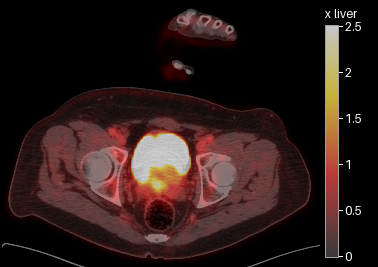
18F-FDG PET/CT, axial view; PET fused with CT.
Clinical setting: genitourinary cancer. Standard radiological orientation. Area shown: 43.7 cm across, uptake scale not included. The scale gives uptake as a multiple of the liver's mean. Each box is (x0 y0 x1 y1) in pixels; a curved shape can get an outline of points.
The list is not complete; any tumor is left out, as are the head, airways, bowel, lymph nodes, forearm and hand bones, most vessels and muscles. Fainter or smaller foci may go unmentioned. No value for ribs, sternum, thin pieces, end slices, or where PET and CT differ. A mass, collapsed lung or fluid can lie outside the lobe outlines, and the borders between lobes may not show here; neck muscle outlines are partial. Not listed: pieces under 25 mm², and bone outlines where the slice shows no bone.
Pelvic level.
The urinary bladder is at (133 130 188 181), peak over 2.5 x liver, where the scale ends. Left external iliac or femoral artery at (205 134 213 141). Right external iliac or femoral artery at (108 128 115 135). Left external iliac or femoral vein at (196 139 205 151). Right external iliac or femoral vein at (115 133 125 144). Left gluteus maximus, outline 272,190 274,202 269,209 190,242 175,242 175,237 196,221 230,207 247,203, mean uptake 0.2 times the liver's. Right gluteus maximus, outline 45,182 77,194 100,209 122,218 135,228 140,239 138,242 132,242 99,224 48,202 41,195 41,187, mean uptake 0.3 times the liver's. The left gluteus medius is at (243 150 274 199), mean uptake 0.3 times the liver's. Right gluteus medius, (44 137 66 186), mean uptake 0.4 times the liver's. Left gluteus minimus outline 251,148 253,150 252,174 241,192 234,194 234,188 243,175 244,165 248,159 248,150: mean uptake 0.3 times the liver's. Right gluteus minimus: (63 156 82 182). The left iliopsoas is at (206 134 243 152), mean uptake 0.3 times the liver's. The right iliopsoas is at (83 125 113 145), mean uptake 0.4 times the liver's. Left ilium and acetabulum, (196 153 235 208), mean uptake 0.4 times the liver's. Right hip bone around the acetabulum, (89 146 127 205), mean uptake 0.5 times the liver's. The sacrum is at (147 234 167 242). Left femur, (211 162 236 185), mean uptake 0.2 times the liver's. Right femur, (80 150 111 181), mean uptake 0.2 times the liver's.